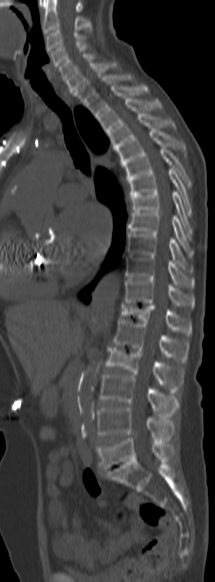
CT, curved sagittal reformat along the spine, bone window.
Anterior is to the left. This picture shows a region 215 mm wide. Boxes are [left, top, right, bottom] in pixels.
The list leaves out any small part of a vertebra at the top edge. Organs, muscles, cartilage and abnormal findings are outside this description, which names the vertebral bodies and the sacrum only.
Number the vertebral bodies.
[{"structure": "C2", "location": "[42, 0, 58, 32] (only partly shown)"}, {"structure": "C3", "location": "[47, 33, 61, 47]"}, {"structure": "C4", "location": "[52, 49, 65, 62]"}, {"structure": "C5", "location": "[61, 62, 73, 75]"}, {"structure": "C6", "location": "[67, 72, 82, 87]"}, {"structure": "C7", "location": "[77, 85, 93, 99]"}, {"structure": "T1", "location": "[89, 97, 105, 113]"}, {"structure": "T2", "location": "[99, 112, 117, 127]"}, {"structure": "T3", "location": "[109, 126, 129, 144]"}, {"structure": "T4", "location": "[118, 140, 141, 160]"}, {"structure": "T5", "location": "[125, 156, 149, 176]"}, {"structure": "T6", "location": "[130, 175, 155, 194]"}, {"structure": "T7", "location": "[133, 195, 157, 209]"}, {"structure": "T8", "location": "[131, 213, 158, 231]"}, {"structure": "T9", "location": "[128, 234, 155, 254]"}, {"structure": "T10", "location": "[127, 258, 153, 275]"}, {"structure": "T11", "location": "[125, 282, 152, 301]"}, {"structure": "T12", "location": "[122, 306, 149, 318]"}, {"structure": "L1", "location": "[115, 321, 146, 347]"}, {"structure": "L2", "location": "[108, 350, 138, 369]"}, {"structure": "L3", "location": "[101, 375, 134, 401]"}, {"structure": "L4", "location": "[98, 408, 130, 434]"}, {"structure": "L5", "location": "[100, 440, 133, 466]"}, {"structure": "sacrum and coccyx", "location": "[107, 456, 188, 557]"}]